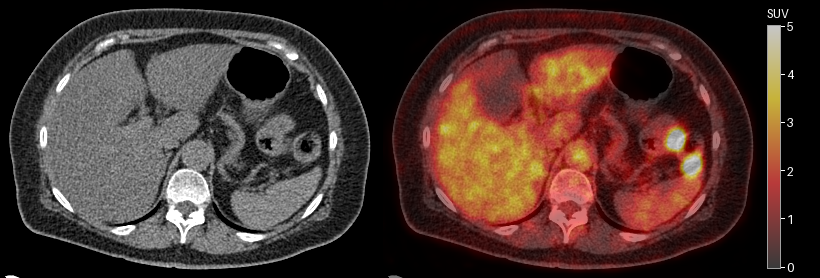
PET/CT with FDG, transverse slice; CT on the left, PET fused with CT on the right.
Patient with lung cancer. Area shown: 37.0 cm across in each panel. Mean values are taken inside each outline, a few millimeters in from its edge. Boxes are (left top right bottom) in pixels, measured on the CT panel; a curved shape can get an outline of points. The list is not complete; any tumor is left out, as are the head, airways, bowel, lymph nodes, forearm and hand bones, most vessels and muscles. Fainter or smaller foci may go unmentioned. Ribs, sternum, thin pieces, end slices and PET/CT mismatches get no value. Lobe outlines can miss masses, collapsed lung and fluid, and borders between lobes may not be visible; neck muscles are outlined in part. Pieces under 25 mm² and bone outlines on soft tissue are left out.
Abdominal level.
| Structure | Location | Uptake |
|---|---|---|
| right adrenal | (161 151 171 176) | - |
| liver | (49 43 239 222) | mean SUV 2.5 |
| pancreas | (218 111 243 167) | - |
| spleen | (230 166 322 229) | mean SUV 1.9 |
| stomach with its contents | (223 45 291 118) | mean SUV 0.1 |
| aorta | (183 140 214 168) | mean SUV 2.8 |
| IVC | (158 137 179 148) | - |
| portal or splenic vein | (123 116 154 133) | - |
| left paraspinal muscles | (189 225 237 252) | mean SUV 0.9 |
| right paraspinal muscles | (133 222 177 245) | mean SUV 1.0 |
| vertebrae (parts of two levels) | (166 169 209 218) and outline 167,216 177,216 183,220 203,219 203,221 192,225 186,231 185,241 181,242 180,228 170,221 | mean SUV 1.9 |
| right ribs | (56 74 69 90) and (41 126 46 145) and (52 188 72 210) and (112 225 134 233) | - |
| left ribs | (317 85 326 102) and (330 131 336 147) and (303 194 322 216) and (238 233 265 241) | - |
There is increased uptake outside the named organs at (284 129 301 149) (peak above the display maximum of SUV 5). Uptake is also increased at (300 155 317 175) (peak above the display maximum of SUV 5).